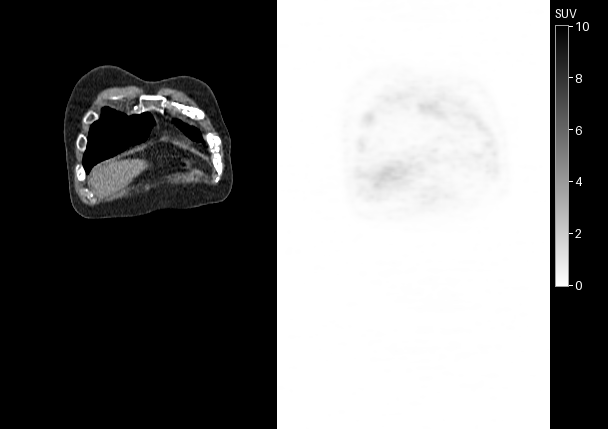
PET/CT with FDG, coronal slice; CT on the left, PET in inverted gray scale on the right.
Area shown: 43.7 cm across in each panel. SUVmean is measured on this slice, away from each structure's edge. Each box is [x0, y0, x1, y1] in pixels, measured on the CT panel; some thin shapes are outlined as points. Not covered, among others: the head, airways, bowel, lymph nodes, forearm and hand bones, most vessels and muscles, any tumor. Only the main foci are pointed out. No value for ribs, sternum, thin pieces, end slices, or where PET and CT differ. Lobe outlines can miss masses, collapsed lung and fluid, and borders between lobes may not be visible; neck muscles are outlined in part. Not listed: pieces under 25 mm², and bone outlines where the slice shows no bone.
The plane lies in the front part of the trunk.
Liver, [90, 159, 144, 196], SUVmean 1.3. Right lower lobe at [84, 167, 90, 171]. Right middle lobe [84, 109, 154, 166]: SUVmean 0.2. Left upper lobe at [176, 122, 200, 140]. Sternum: [139, 96, 165, 111]. The right ribs are at [84, 112, 97, 123] and [77, 135, 86, 149] and [76, 165, 83, 179].